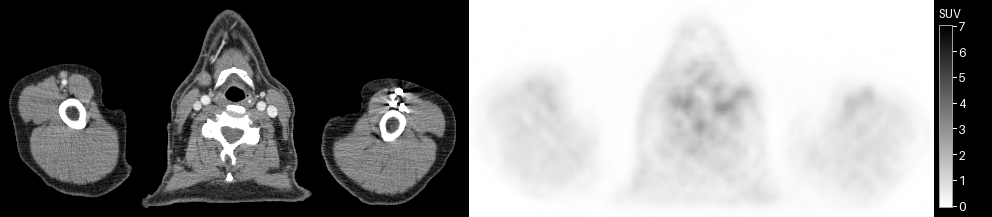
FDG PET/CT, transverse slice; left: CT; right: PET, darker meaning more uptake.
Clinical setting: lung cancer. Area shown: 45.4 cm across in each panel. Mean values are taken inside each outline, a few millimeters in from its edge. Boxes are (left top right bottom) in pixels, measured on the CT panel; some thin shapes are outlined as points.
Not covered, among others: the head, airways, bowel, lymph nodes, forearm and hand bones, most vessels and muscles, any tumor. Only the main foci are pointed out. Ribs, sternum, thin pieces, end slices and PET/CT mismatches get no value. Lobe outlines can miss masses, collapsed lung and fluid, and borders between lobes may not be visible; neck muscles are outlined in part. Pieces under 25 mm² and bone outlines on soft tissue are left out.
The slice passes through the middle of the neck.
On this slice:
- Left deep back muscles (part): (240 157 248 165)
- Left humerus: (380 109 405 141); SUVmean about 0.9
- Right humerus: (59 99 85 129); SUVmean about 1.0
- Cervical vertebrae (parts of two levels): (227 104 245 111) and outline 223,112 232,118 246,115 251,120 248,123 250,129 259,127 257,142 241,142 232,149 234,163 228,153 221,159 224,146 220,140 203,136 207,118 215,123 220,120 216,114; SUVmean about 1.4